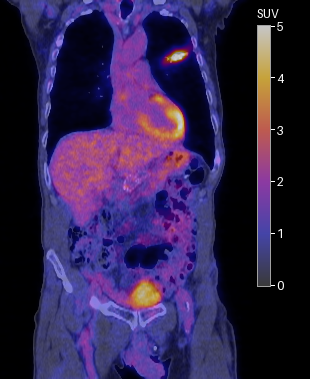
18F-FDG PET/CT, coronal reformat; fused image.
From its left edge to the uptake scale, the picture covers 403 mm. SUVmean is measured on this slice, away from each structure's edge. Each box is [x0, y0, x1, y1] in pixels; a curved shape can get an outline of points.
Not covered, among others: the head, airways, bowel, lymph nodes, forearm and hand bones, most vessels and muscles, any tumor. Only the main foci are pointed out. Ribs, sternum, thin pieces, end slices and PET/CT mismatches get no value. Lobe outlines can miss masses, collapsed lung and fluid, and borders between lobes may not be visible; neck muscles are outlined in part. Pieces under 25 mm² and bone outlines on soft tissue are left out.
The plane lies in the middle of the trunk.
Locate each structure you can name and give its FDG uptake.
Urinary bladder, [129, 287, 156, 309], peak SUV 4.7 in this picture. Gallbladder at [92, 189, 101, 211]. Liver, [49, 129, 172, 224], SUVmean about 2.3. The left lower lobe is at [184, 103, 213, 166], SUVmean about 0.3, well below the liver. Right lower lobe, [46, 98, 110, 158], SUVmean about 0.2, well below the liver. Right middle lobe [50, 83, 111, 113]: SUVmean about 0.4, well below the liver. The left upper lobe is at [143, 13, 206, 119], SUVmean about 0.4, well below the liver. The right upper lobe is at [54, 11, 112, 85], SUVmean about 0.3, well below the liver. Pancreas: [127, 176, 134, 185] and [141, 171, 148, 177]. Stomach, [140, 148, 188, 200] and [121, 197, 128, 204], SUVmean about 2.3, similar to the liver. The left thyroid lobe is at [132, 0, 141, 14]. Right thyroid lobe: [112, 0, 119, 12]. The myocardium is at outline 157,96 172,99 183,111 185,134 181,140 168,140 154,134 147,134 140,127 139,118 137,117 139,114 151,128 161,135 178,137 181,134 182,122 179,113 167,102 151,102 149,100, SUVmean about 3.2, above the liver. Right atrium, [109, 94, 136, 130], SUVmean about 1.8, below the liver. Left ventricle [139, 101, 181, 136]: SUVmean about 2.5, similar to the liver. Right ventricle: [131, 122, 144, 134]. Aorta [121, 34, 146, 65] and [124, 79, 144, 102]: SUVmean about 1.8, below the liver. Left external iliac or femoral artery: [179, 289, 193, 322]. The right external iliac or femoral artery is at [92, 280, 96, 286]. Left external iliac or femoral vein, [174, 293, 186, 318], SUVmean about 1.4, below the liver. Right external iliac or femoral vein at [95, 285, 100, 295]. Portal and splenic vein at [110, 156, 117, 164]. Pulmonary artery [130, 62, 152, 85]: SUVmean about 1.8, below the liver. The right gluteus minimus is at [50, 268, 58, 292]. Left iliopsoas at [198, 278, 208, 305]. The right iliopsoas is at [65, 266, 93, 303] and [65, 313, 82, 331], SUVmean about 0.8. Left pubic bone, [139, 304, 164, 327], SUVmean about 1.3. Right pubic bone, outline 92,296 95,296 101,304 110,300 125,310 134,311 136,313 136,325 132,329 124,320 112,314 104,314 100,309 95,309 90,305, SUVmean about 0.9. Right ilium outline 50,248 54,251 63,273 70,283 70,292 64,288 62,278 57,277 54,266 46,256: SUVmean about 0.9. Left clavicle: [153, 0, 164, 5]. The right clavicle is at [83, 0, 91, 3]. Right ribs: [81, 11, 91, 14] and [66, 19, 73, 25] and [57, 36, 62, 46] and [52, 51, 58, 59] and [51, 68, 55, 76] and [47, 83, 52, 93] and [45, 103, 50, 117] and [43, 131, 47, 145] and [45, 163, 49, 187]. The left ribs are at [160, 9, 171, 16] and [181, 21, 186, 27] and [191, 38, 195, 46] and [196, 54, 201, 65] and [201, 71, 206, 82] and [206, 90, 211, 102] and [211, 116, 216, 134] and [214, 150, 218, 166].
A focus of increased uptake lies in the left lung field, in or next to the left upper lobe, at [166, 51, 186, 61]; peak over SUV 5, where the scale ends.